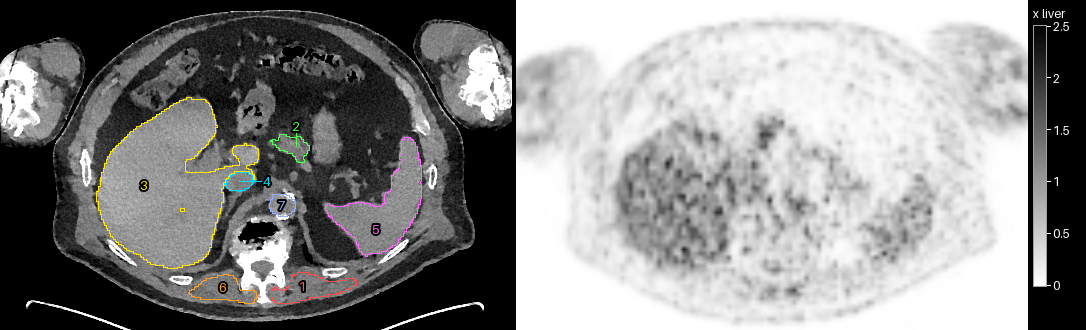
[18F]FDG PET/CT, axial slice; left: CT; right: PET, darker meaning more uptake.
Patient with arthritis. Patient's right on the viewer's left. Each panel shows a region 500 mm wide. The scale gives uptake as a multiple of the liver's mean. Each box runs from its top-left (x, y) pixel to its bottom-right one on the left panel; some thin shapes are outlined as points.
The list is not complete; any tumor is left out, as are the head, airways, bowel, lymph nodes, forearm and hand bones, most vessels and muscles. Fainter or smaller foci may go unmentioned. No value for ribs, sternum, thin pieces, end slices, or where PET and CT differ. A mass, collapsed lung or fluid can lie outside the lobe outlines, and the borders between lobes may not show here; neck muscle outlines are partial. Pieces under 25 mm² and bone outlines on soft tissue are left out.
Abdominal level.
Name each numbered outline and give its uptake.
1: left deep back muscles, mean uptake 0.4 times the liver's
2: pancreas, mean uptake 0.5 times the liver's
3: liver, here 1.0 times the whole liver's mean
4: inferior vena cava, mean uptake 0.9 times the liver's
5: spleen, mean uptake 0.7 times the liver's
6: right deep back muscles, mean uptake 0.4 times the liver's
7: aorta, mean uptake 1.2 times the liver's
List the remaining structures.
Right adrenal gland: (224, 192) to (240, 217)
Left lower lobe: (304, 248) to (312, 262)
Stomach: (236, 82) to (274, 131) and (315, 111) to (340, 162); mean uptake 0.4 times the liver's
Portal and splenic vein: (190, 152) to (221, 171) and (348, 183) to (358, 196); mean uptake 1.1 times the liver's
Left humerus: (465, 63) to (501, 119); mean uptake 0.4 times the liver's
Right humerus: (9, 83) to (39, 131); mean uptake 0.4 times the liver's
Vertebrae (parts of two levels): (236, 231) to (287, 290) and (267, 277) to (277, 282) and (249, 278) to (258, 284) and (259, 288) to (268, 302); mean uptake 0.4 times the liver's
Right ribs: (80, 149) to (90, 185) and (107, 240) to (134, 263) and (169, 275) to (192, 284)
Left ribs: (415, 121) to (428, 134) and (429, 164) to (436, 188) and (380, 240) to (408, 262) and (322, 267) to (347, 276)